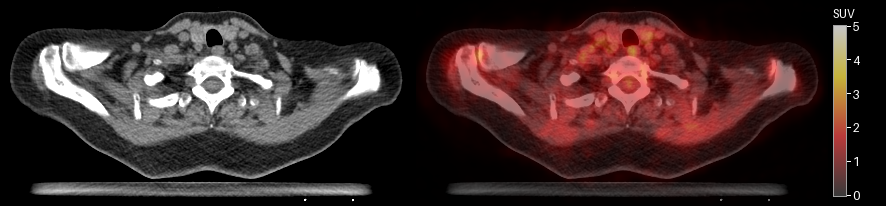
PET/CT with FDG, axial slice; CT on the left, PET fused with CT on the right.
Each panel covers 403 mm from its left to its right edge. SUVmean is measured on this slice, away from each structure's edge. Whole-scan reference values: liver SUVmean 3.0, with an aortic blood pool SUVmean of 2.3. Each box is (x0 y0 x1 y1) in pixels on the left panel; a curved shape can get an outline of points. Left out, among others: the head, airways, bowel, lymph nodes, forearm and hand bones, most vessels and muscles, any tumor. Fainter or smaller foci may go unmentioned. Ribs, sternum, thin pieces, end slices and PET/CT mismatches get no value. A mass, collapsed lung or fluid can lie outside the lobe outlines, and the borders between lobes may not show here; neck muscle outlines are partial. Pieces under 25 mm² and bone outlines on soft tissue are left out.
Level of the thoracic inlet.
Left thyroid lobe at (212 25 235 40). Right thyroid lobe (191 25 211 48): SUVmean about 1.7, below the liver. Left deep back muscles, (218 101 243 125), SUVmean about 1.1. Right deep back muscles (180 100 206 123): SUVmean about 1.1. Left clavicle at (355 62 358 73). Right clavicle (62 44 108 68): SUVmean about 1.4. Left scapula at (343 62 378 99). The right scapula is at outline 51,46 58,48 63,75 93,97 107,114 98,113 49,85 41,55 and (135 109 138 117), SUVmean about 1.1. The vertebrae (parts of three levels) are at (204 56 223 62) and (192 64 232 112) and (180 93 189 106) and (238 96 245 105). The right ribs are at (144 73 163 85) and (149 94 179 106). Left rib at (237 73 271 88).